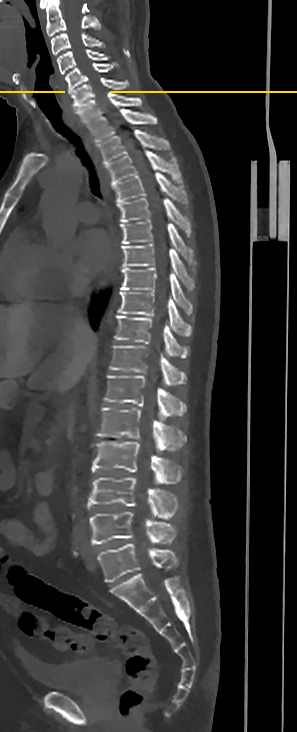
The yellow line on this side view shows where the following axial slice lies.
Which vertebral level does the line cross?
The line crosses the C6 vertebral body.
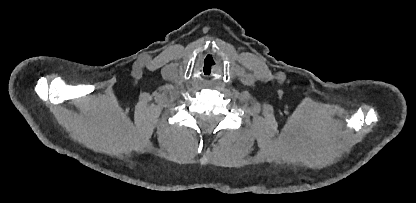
Transverse CT slice, soft-tissue window.
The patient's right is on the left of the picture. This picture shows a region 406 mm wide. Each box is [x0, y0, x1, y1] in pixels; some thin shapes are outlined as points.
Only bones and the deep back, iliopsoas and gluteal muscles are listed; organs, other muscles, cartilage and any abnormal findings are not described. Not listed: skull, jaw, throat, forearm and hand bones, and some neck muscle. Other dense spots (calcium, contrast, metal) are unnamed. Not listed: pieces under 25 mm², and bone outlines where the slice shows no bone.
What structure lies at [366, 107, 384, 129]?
Left scapula.
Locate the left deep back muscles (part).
At [213, 131, 246, 162].
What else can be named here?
C6 vertebra: [179, 93, 233, 115] and [219, 122, 236, 129] and [234, 108, 241, 113]
Part of C7: [166, 113, 195, 126] and [219, 114, 239, 124]
Right clavicle: [50, 74, 103, 104]
Right deep back muscles (part): [164, 128, 195, 157]
Left clavicle: [326, 103, 364, 130]
Right scapula: [28, 76, 49, 104]